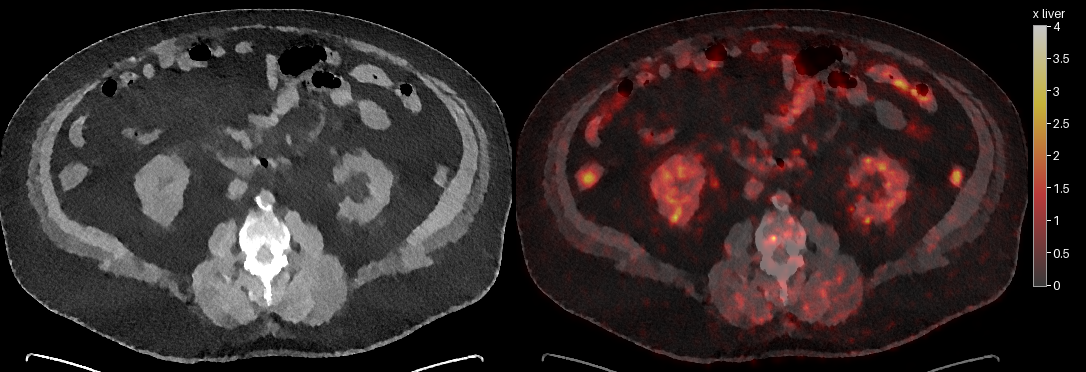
[18F]FDG PET/CT, axial view; CT on the left, PET fused with CT on the right.
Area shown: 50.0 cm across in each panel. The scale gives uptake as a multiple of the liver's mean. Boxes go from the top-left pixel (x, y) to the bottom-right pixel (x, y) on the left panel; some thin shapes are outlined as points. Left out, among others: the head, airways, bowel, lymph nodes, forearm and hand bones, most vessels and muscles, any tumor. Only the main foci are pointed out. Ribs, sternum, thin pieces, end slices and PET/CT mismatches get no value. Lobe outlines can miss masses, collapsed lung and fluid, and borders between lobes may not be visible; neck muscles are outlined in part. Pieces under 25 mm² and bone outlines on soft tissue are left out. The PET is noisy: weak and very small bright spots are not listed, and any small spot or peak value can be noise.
Abdominal level.
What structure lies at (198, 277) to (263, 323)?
Right deep back muscles, mean uptake 0.5 times the liver's.
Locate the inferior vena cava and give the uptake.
At (227, 178) to (248, 197); mean uptake 0.7 times the liver's.
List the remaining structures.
Right kidney: (135, 155) to (189, 224); mean uptake 1.3 times the liver's
Right psoas: (211, 225) to (234, 266); mean uptake 0.1 times the liver's
Left kidney: (333, 153) to (392, 220); mean uptake 1.2 times the liver's
Vertebra: (238, 213) to (291, 304); mean uptake 0.6 times the liver's
Left deep back muscles: (274, 271) to (342, 321); mean uptake 0.6 times the liver's
Aorta: (256, 189) to (274, 208); mean uptake 0.7 times the liver's
Left psoas: (286, 214) to (320, 261); mean uptake 0.2 times the liver's
On PET there is increased uptake at (363, 165) to (368, 169), in or next to the left kidney (peak uptake 2.3 times the liver's mean). Increased uptake in or close to the right kidney lies at (156, 208) to (164, 220); peak uptake 3.2 times the liver's mean.
There is also increased uptake at (67, 172) to (77, 182) and (437, 171) to (443, 181) (highest among them: peak uptake 2.8 times the liver's mean), outside the named organs.